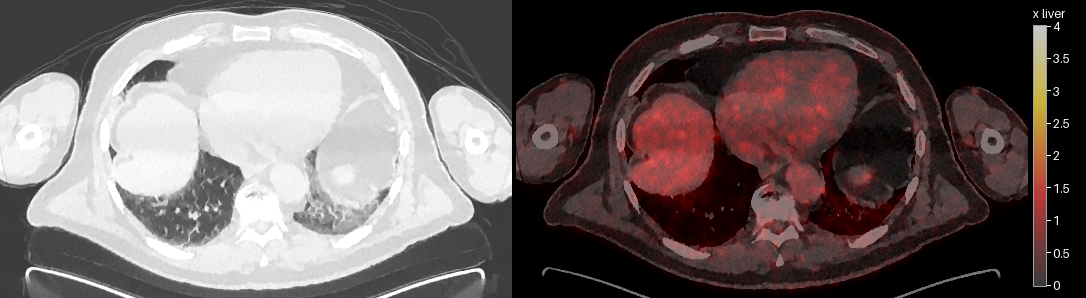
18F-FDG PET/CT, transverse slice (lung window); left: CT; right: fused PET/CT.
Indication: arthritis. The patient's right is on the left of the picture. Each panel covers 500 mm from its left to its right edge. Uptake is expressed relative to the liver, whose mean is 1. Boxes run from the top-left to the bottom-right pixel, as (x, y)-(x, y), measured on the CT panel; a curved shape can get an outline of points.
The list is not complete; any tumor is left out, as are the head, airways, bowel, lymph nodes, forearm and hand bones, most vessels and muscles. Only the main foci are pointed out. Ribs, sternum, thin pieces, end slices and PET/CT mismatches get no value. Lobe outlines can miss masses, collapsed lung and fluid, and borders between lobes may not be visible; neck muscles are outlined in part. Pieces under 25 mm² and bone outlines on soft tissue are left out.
Level of the lung bases and upper abdomen.
On this slice:
Liver: (115, 92)-(197, 194); here 1.1 times the whole liver's mean
Lower lobe of the left lung: outline (312, 151) (315, 151) (318, 186) (336, 203) (358, 206) (374, 200) (387, 189) (383, 202) (372, 216) (349, 233) (319, 234) (305, 228) (293, 217) (310, 194) (305, 157); about 0.5 x liver
Lower lobe of the right lung: (116, 151)-(243, 246); about 0.3 x liver
Middle lobe of the right lung: (126, 60)-(172, 87) and (109, 149)-(114, 156)
Spleen: (330, 166)-(355, 188)
Heart muscle: outline (314, 50) (328, 53) (339, 64) (342, 76) (339, 112) (333, 125) (319, 140) (305, 148) (288, 151) (277, 142) (305, 138) (317, 128) (331, 105) (334, 85) (331, 64) (325, 58) (317, 57) (300, 67) (282, 106) (268, 124) (270, 137) (261, 128) (261, 113) (284, 72); about 0.4 x liver
Right atrium: (200, 92)-(257, 155); about 0.8 x liver
Left ventricle: (269, 58)-(333, 141); about 0.8 x liver
Right ventricle: (218, 50)-(307, 121); about 0.7 x liver
Aorta: (270, 163)-(307, 202); about 0.7 x liver
IVC: (235, 148)-(246, 159)
Left paraspinal muscles: (268, 239)-(322, 265); about 0.2 x liver
Right paraspinal muscles: (203, 241)-(257, 269); about 0.3 x liver
Left humerus: (465, 129)-(489, 154); about 0.1 x liver
Right humerus: (15, 125)-(42, 148); about 0.2 x liver
Sternum: (232, 26)-(270, 40)
Vertebrae (parts of three levels): (238, 203)-(278, 223) and (270, 226)-(277, 231) and (241, 230)-(281, 246) and (261, 257)-(266, 265)
Right ribs: (164, 41)-(177, 52) and (114, 62)-(137, 94) and (101, 119)-(108, 151) and (107, 181)-(122, 211) and (237, 220)-(242, 232) and (147, 238)-(193, 258)
Left ribs: (320, 33)-(360, 57) and (381, 73)-(397, 108) and (400, 130)-(408, 155) and (389, 176)-(402, 202) and (279, 215)-(286, 228) and (332, 226)-(371, 246)